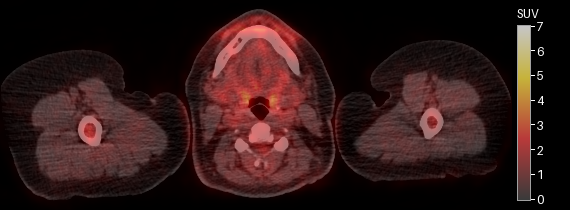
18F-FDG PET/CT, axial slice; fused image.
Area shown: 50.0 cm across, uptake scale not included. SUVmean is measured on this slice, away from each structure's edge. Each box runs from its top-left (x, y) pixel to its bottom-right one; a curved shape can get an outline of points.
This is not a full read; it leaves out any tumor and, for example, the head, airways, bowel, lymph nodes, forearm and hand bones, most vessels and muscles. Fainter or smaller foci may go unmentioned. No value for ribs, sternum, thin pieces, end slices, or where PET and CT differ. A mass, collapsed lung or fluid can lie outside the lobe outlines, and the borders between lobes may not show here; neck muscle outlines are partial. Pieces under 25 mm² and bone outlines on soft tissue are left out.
Level of the middle cervical spine.
Left humerus (420, 108) to (442, 138): SUVmean about 1.5. Right humerus (78, 116) to (101, 146): SUVmean about 2.0. Cervical vertebrae (parts of two levels) at (252, 123) to (270, 139) and (249, 136) to (254, 141) and (275, 137) to (287, 147) and (235, 139) to (247, 150) and (275, 145) to (285, 150).
There is a focus of increased uptake at the level of the middle of the neck, right of the midline, in front of the spine (peak SUV 3.6 in this picture), at (240, 90) to (250, 104). A focus of increased uptake lies at the level of the middle of the neck, left of the midline, in front of the spine, at (268, 93) to (277, 108); peak SUV 3.6 in this picture. There is a focus of increased uptake at the level of the middle of the neck, over 4 cm in front of the spine, near the midline (peak SUV 3.1 in this picture), at (252, 28) to (265, 31).